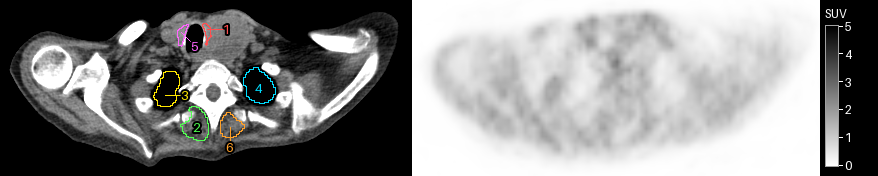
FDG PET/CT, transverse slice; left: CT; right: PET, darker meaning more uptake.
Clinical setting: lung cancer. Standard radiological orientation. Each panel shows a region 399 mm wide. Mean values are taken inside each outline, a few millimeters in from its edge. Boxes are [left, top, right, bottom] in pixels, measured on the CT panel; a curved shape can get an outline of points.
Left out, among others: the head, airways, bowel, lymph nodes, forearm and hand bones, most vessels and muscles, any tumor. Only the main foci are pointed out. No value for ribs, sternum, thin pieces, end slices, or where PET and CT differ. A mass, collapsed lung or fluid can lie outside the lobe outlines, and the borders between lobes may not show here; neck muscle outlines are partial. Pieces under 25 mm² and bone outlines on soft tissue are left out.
The slice passes through the thoracic inlet.
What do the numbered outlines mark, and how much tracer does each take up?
1: left thyroid lobe
2: right deep back muscles, SUVmean 1.4
3: right upper lobe
4: left upper lobe
5: right thyroid lobe
6: left deep back muscles, SUVmean 1.4
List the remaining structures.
Left clavicle: [311, 32, 368, 51]
Right clavicle: [119, 21, 146, 45]; SUVmean 1.0
Right humerus: [31, 43, 72, 89]; SUVmean 0.6
Left scapula: outline 374,51 378,55 377,68 364,84 335,111 321,119 317,114 304,118 302,120 311,126 293,130 295,113 291,104 297,90 303,88 304,91 299,93 301,97 316,109 322,108 353,81; SUVmean 0.9
Right scapula: outline 93,53 102,57 107,66 103,112 123,129 138,135 148,147 150,158 134,138 114,133 113,127 83,101 79,89 63,94 75,68 84,65; SUVmean 1.3
Vertebrae (parts of three levels): [194, 60, 230, 83] and outline 205,84 205,97 211,103 215,103 222,93 219,84 225,84 236,97 235,102 226,105 219,115 215,131 205,109 188,100 189,95 and [236, 111, 245, 119] and [182, 112, 190, 120]; SUVmean 1.5
Right ribs: [148, 71, 161, 82] and [179, 78, 196, 92] and [137, 98, 152, 111] and [169, 115, 179, 121]
Left ribs: [262, 63, 278, 74] and [229, 76, 242, 89] and [276, 92, 292, 106] and [248, 112, 275, 125]